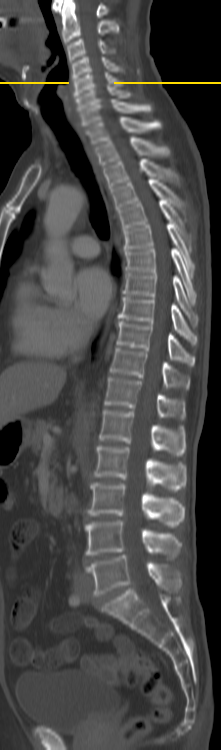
The yellow line on this side view shows where the following axial slice lies.
Level: C5.
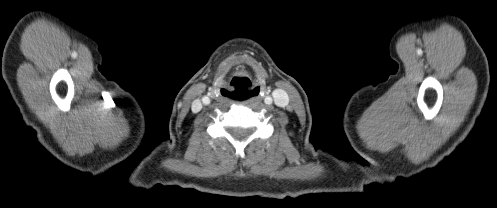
Axial CT, soft-tissue window.
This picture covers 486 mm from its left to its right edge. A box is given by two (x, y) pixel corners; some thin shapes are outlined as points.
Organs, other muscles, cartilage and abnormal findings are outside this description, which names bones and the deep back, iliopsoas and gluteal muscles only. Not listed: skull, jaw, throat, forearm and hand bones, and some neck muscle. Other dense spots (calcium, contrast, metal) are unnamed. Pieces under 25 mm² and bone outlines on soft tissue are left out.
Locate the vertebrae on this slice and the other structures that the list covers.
Structures:
C5: outline (234, 105) (254, 113) (265, 110) (263, 116) (270, 116) (265, 124) (273, 128) (268, 136) (252, 138) (243, 147) (242, 156) (227, 136) (212, 136) (208, 132) (215, 123) (212, 118) (217, 115) (215, 110) (227, 113)
Left humerus: (418, 77)-(442, 119)
Right humerus: (50, 68)-(73, 111)
Left paraspinal muscles (part): (249, 147)-(265, 164)